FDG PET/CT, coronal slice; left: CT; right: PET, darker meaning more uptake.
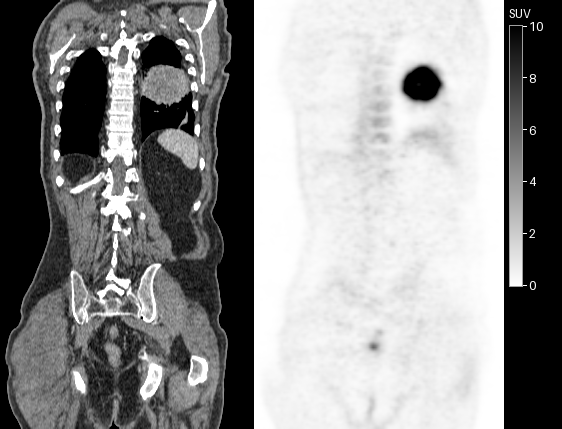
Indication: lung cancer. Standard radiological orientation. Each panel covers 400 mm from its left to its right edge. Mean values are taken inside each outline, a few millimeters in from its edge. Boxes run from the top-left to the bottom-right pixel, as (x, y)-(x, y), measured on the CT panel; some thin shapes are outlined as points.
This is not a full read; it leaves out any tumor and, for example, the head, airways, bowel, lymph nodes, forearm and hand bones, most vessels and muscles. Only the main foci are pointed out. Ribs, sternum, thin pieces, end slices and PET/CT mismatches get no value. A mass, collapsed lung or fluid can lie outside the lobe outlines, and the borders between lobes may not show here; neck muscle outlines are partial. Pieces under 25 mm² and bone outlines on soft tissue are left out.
The plane lies in the back part of the trunk.
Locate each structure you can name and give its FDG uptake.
Structures:
Left lower lobe: (140, 64)-(194, 140); SUVmean 0.6
Right lower lobe: (60, 51)-(104, 156); SUVmean 0.5
Left upper lobe: (142, 36)-(185, 72); SUVmean 0.4
Spleen: (157, 129)-(197, 169); SUVmean 1.8
Left deep back muscles: (120, 217)-(150, 265) and (125, 7)-(146, 35); SUVmean 0.6
Right deep back muscles: (66, 199)-(110, 286) and (98, 17)-(119, 44); SUVmean 0.6
Left gluteus maximus: (196, 311)-(214, 357) and (191, 397)-(207, 428); SUVmean 0.6
Right gluteus maximus: (13, 288)-(67, 428); SUVmean 0.5
Left gluteus medius: (154, 270)-(200, 353); SUVmean 0.8
Left ilium: (137, 262)-(159, 321); SUVmean 0.9
Left ischium: (140, 362)-(161, 398); SUVmean 0.7
Left hip bone: (140, 350)-(147, 359)
Right ilium: (71, 270)-(87, 323); SUVmean 0.8
Right ischium: (74, 371)-(84, 392)
Sacrum: (85, 285)-(139, 321); SUVmean 0.9
Left femur: (188, 356)-(207, 385); SUVmean 0.6
Left scapula: outline (210, 0) (214, 0) (215, 5) (209, 20) (201, 30) (200, 36) (204, 64) (204, 76) (203, 81) (201, 81) (202, 58) (199, 51) (199, 36) (196, 31) (189, 31) (185, 22) (179, 21) (179, 19) (183, 17) (190, 30) (198, 28) (204, 21); SUVmean 0.8
Right scapula: outline (73, 34) (73, 38) (67, 45) (67, 48) (61, 55) (58, 56) (51, 72) (51, 54) (59, 49) (62, 49)
Vertebrae (parts of 17 levels): (121, 11)-(124, 14) and (121, 21)-(123, 27) and (120, 30)-(125, 38) and (101, 34)-(106, 40) and (111, 34)-(141, 50) and (124, 47)-(134, 68) and (110, 49)-(118, 59) and (114, 62)-(116, 65) and (111, 69)-(133, 83) and (110, 86)-(132, 98) and (109, 101)-(133, 115) and (107, 116)-(132, 130) and (107, 133)-(132, 149) and (107, 150)-(132, 166) and (105, 170)-(112, 186) and (125, 170)-(131, 183) and (102, 185)-(137, 216) and (125, 206)-(130, 216) and (101, 208)-(104, 213) and (139, 214)-(144, 218) and (112, 215)-(120, 229) and (128, 227)-(130, 233) and (113, 234)-(117, 248) and (111, 251)-(116, 265) and outline (111, 268) (112, 274) (115, 277) (117, 277) (118, 279) (127, 279) (126, 286) (121, 286) (113, 278) (107, 278) (107, 274) (109, 273) (109, 270); SUVmean 1.9
Right ribs: (98, 47)-(108, 55) and (66, 51)-(81, 59) and (109, 64)-(112, 74) and (60, 66)-(68, 74) and (57, 82)-(62, 91) and (55, 101)-(61, 111) and (55, 126)-(59, 136) and (101, 148)-(105, 156) and (54, 150)-(59, 160) and outline (100, 172) (103, 172) (103, 177) (99, 181) (88, 184) (79, 192) (70, 192) (71, 189) (77, 187) (78, 185) (88, 184) and (55, 176)-(61, 186)
Left ribs: (143, 34)-(153, 40) and (176, 39)-(187, 48) and (134, 49)-(139, 57) and (185, 54)-(192, 63) and (188, 67)-(195, 76) and (191, 82)-(195, 91) and (192, 101)-(197, 110) and (195, 126)-(198, 136) and (201, 159)-(203, 169) and (133, 172)-(137, 181) and (194, 200)-(198, 209)
Increased uptake in the chest, left of the midline, next to the left lower lobe and the left upper lobe covers (146, 64)-(189, 102) (peak above SUV 10, the top of the scale).
There is increased uptake outside the named organs at (116, 343)-(122, 349) (peak SUV 6.0 in this picture).